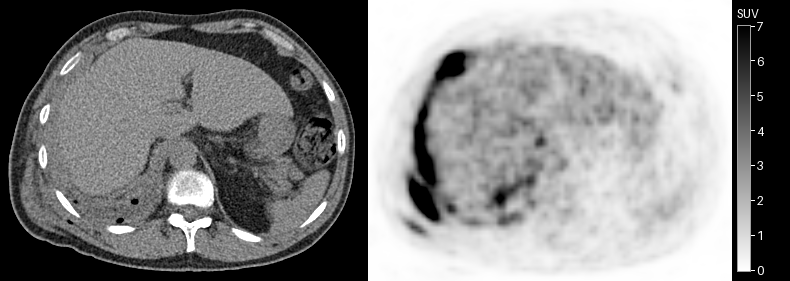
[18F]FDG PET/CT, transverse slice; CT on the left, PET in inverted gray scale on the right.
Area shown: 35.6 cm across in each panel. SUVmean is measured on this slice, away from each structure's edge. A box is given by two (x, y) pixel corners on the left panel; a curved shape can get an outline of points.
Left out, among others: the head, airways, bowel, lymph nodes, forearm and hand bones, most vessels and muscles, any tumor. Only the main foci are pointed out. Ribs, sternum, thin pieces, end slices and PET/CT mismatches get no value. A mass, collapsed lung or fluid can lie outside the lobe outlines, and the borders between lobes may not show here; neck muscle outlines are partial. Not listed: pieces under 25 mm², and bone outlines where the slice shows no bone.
Abdominal level.
Liver (50, 37)-(292, 193): SUVmean 2.6 away from the focus. The pancreas is at (269, 160)-(297, 190), SUVmean 1.5. The spleen is at (269, 169)-(329, 233), SUVmean 1.6. Stomach (253, 112)-(295, 156): SUVmean 2.2. Aorta (169, 142)-(195, 168): SUVmean 2.4. Inferior vena cava: (156, 129)-(163, 136). The left deep back muscles are at (196, 229)-(257, 258), SUVmean 0.7. Right deep back muscles, (113, 225)-(185, 255), SUVmean 0.8. Vertebrae (parts of two levels) at (167, 172)-(212, 207) and (170, 214)-(180, 219) and outline (176, 219) (189, 223) (199, 219) (209, 219) (206, 227) (201, 225) (195, 229) (192, 236) (194, 248) (191, 250) (187, 250) (189, 243) (184, 229) (172, 224) (172, 220). The right ribs are at (61, 55)-(79, 75) and (41, 105)-(49, 122) and (39, 147)-(46, 167) and (57, 191)-(77, 215) and (108, 226)-(134, 232). Left ribs at (324, 83)-(333, 100) and (338, 130)-(343, 153) and (301, 203)-(325, 226) and (232, 229)-(258, 240).
Increased uptake at the edge of the liver covers (39, 50)-(107, 222) (peak above SUV 7, the top of the scale).
There is increased uptake at (119, 174)-(166, 208) and (131, 214)-(149, 224) (brightest of these: peak above SUV 7, the top of the scale).